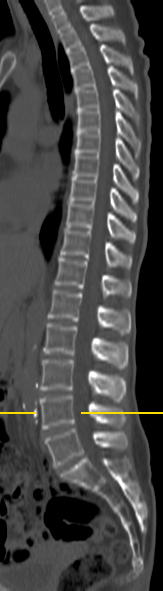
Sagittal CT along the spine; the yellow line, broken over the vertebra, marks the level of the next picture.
Level: L4.
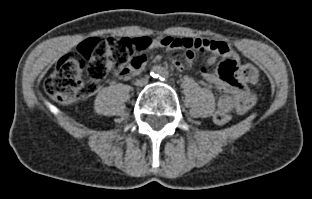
Axial CT, soft-tissue window.
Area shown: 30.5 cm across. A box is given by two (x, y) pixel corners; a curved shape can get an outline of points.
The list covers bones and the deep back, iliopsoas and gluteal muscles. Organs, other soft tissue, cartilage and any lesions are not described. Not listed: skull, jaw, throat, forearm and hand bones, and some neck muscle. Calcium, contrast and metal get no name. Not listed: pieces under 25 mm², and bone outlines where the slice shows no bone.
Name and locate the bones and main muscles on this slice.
[{"structure": "L4 vertebra", "location": "(134, 82)-(187, 167)"}, {"structure": "right ilium", "location": "(43, 99)-(59, 115)"}, {"structure": "left deep back muscles", "location": "(162, 133)-(219, 175)"}, {"structure": "right deep back muscles", "location": "(90, 133)-(150, 173)"}, {"structure": "left psoas", "location": "(182, 79)-(213, 116)"}, {"structure": "right psoas", "location": "(94, 83)-(130, 115)"}]